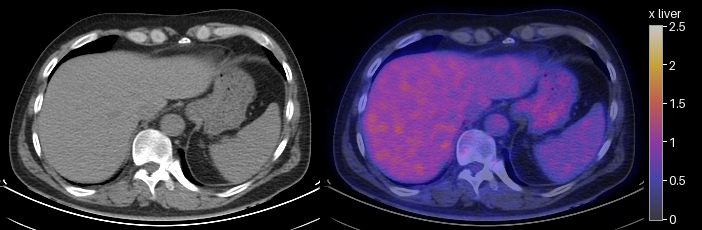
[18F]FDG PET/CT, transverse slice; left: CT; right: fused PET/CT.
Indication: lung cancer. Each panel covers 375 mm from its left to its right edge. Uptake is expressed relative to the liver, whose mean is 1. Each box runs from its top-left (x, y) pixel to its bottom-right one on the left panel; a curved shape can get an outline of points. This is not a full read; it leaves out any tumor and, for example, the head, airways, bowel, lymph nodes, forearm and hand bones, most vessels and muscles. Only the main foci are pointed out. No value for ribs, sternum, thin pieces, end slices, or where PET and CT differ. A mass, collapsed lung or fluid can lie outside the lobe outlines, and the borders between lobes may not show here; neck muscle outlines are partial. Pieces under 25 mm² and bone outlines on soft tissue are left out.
Level of the lung bases and upper abdomen.
| Structure | Location | Uptake |
|---|---|---|
| liver | (40, 52) to (214, 179) | mean uptake on this slice 1.0 times the whole liver's mean |
| lower lobe of the left lung | (180, 151) to (199, 184) | - |
| middle lobe of the right lung | outline (109, 35) (116, 35) (116, 40) (106, 49) (83, 52) (60, 61) (69, 52) | - |
| upper lobe of the left lung | (264, 48) to (281, 69) | - |
| spleen | (209, 103) to (280, 182) | about 0.7 x liver |
| stomach with its contents | (188, 67) to (254, 134) | about 0.8 x liver |
| aorta | (160, 114) to (184, 136) | about 0.7 x liver |
| IVC | (139, 103) to (162, 118) | about 0.7 x liver |
| left paraspinal muscles | (156, 184) to (206, 207) | about 0.3 x liver |
| right paraspinal muscles | (103, 182) to (147, 203) | about 0.3 x liver |
| vertebrae (parts of two levels) | (132, 130) to (159, 165) and outline (165, 139) (170, 143) (171, 161) (164, 170) (172, 183) (172, 189) (167, 186) (167, 181) (162, 174) (153, 175) (161, 166) (159, 161) (167, 154) and outline (138, 172) (143, 173) (147, 177) (161, 175) (164, 179) (159, 179) (154, 184) (152, 192) (142, 179) (135, 177) (135, 174) | about 0.7 x liver |
| right ribs | (72, 35) to (91, 48) and (43, 59) to (56, 77) and (35, 96) to (41, 112) and (33, 134) to (39, 156) and (67, 188) to (94, 196) | - |
| left ribs | (263, 37) to (270, 47) and (283, 63) to (291, 81) and (286, 102) to (292, 119) and (274, 141) to (286, 159) and outline (175, 162) (184, 178) (195, 187) (195, 189) (185, 186) (171, 173) (169, 167) and (217, 184) to (248, 196) | - |